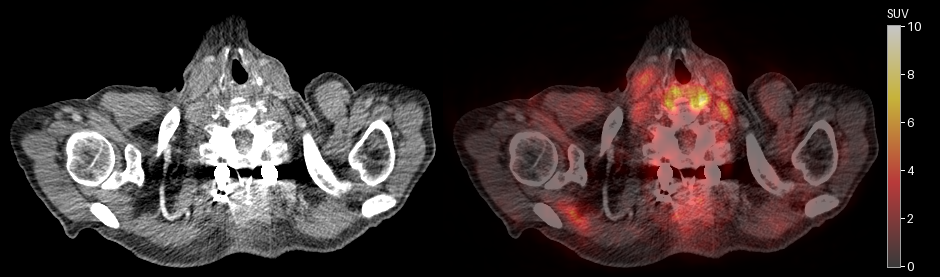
18F-FDG PET/CT, transverse slice; CT on the left, PET fused with CT on the right.
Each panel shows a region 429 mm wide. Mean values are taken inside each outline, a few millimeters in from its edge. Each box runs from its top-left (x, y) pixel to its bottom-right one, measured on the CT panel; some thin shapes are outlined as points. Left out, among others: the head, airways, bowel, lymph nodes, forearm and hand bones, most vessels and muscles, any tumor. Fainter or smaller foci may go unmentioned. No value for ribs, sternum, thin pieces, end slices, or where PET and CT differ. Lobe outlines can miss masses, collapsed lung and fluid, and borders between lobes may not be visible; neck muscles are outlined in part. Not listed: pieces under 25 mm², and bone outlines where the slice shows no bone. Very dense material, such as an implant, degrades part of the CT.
Level of the thoracic inlet.
Structures:
- Left clavicle: outline (306, 137) (311, 139) (321, 159) (339, 178) (357, 185) (355, 190) (334, 196) (315, 181) (306, 161); SUVmean about 0.8
- Right clavicle: (156, 109) to (178, 157); SUVmean about 0.4
- Left humerus: (349, 119) to (394, 185); SUVmean about 0.4
- Right humerus: (66, 132) to (114, 187); SUVmean about 0.4
- Left scapula: (363, 193) to (394, 216); SUVmean about 0.5
- Right scapula: (100, 146) to (143, 189) and (87, 202) to (117, 227); SUVmean about 0.6
- Vertebrae (parts of five levels): (233, 98) to (243, 101) and (213, 101) to (266, 123) and (247, 121) to (280, 151) and (205, 124) to (237, 146) and (267, 142) to (286, 158) and (199, 144) to (260, 168) and (242, 199) to (251, 213); SUVmean about 1.7
There is a focus of increased uptake in the lower neck, near the midline, next to the spine (peak SUV 8.6 in this picture), at (219, 84) to (268, 111). There is a focus of increased uptake in the lower neck, left of the midline (peak SUV 5.9 in this picture), at (274, 100) to (287, 120). There is a focus of increased uptake at the level of the lower neck, 11 cm right of the midline (peak SUV 4.9 in this picture), at (126, 210) to (137, 220). A focus of increased uptake lies in the lower neck, right of the midline, at (197, 74) to (205, 84); peak SUV 4.5 in this picture. A focus of increased uptake lies in the lower neck, left of the midline, at (272, 81) to (279, 85); peak SUV 4.4 in this picture. At the edge of a vertebra, degenerative change or muscle can take up FDG; infection, inflammation or a tumor can look the same.